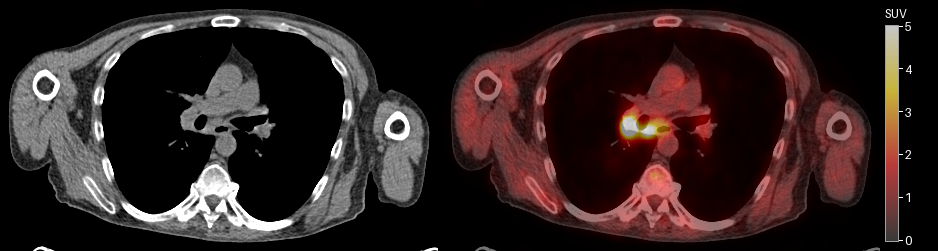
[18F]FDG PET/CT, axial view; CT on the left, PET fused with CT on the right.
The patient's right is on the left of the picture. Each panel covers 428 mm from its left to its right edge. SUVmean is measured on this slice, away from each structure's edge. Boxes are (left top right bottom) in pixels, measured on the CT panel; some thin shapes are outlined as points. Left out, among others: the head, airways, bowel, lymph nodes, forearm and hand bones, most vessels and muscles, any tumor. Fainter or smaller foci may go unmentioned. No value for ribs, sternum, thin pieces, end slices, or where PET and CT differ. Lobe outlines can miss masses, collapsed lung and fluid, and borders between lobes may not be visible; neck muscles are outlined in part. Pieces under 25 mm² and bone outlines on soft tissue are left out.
The slice passes through the chest.
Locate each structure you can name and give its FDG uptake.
[{"structure": "left lower lobe", "location": "(229 131 331 221)", "uptake": "SUVmean 0.3"}, {"structure": "right lower lobe", "location": "(107 126 213 213)", "uptake": "SUVmean 0.3"}, {"structure": "left upper lobe", "location": "(231 28 343 147)", "uptake": "SUVmean 0.2"}, {"structure": "right upper lobe", "location": "(103 28 230 145)", "uptake": "SUVmean 0.3"}, {"structure": "aorta", "location": "(214 65 240 90) and (215 132 236 156)", "uptake": "SUVmean 1.3"}, {"structure": "pulmonary artery", "location": "(197 80 259 115) and (260 123 273 138)", "uptake": "SUVmean 1.1"}, {"structure": "left deep back muscles", "location": "(215 219 245 236)", "uptake": "SUVmean 0.9"}, {"structure": "right deep back muscles", "location": "(180 216 205 230)"}, {"structure": "left humerus", "location": "(385 111 409 140)", "uptake": "SUVmean 0.6"}, {"structure": "right humerus", "location": "(33 70 58 100)", "uptake": "SUVmean 0.8"}, {"structure": "right scapula", "location": "outline 86,176 113,204 113,212 104,208 89,190 84,182"}, {"structure": "sternum", "location": "(211 16 239 26)"}, {"structure": "vertebrae (parts of two levels)", "location": "(197 165 233 196) and (178 197 208 219) and (217 200 226 210) and (204 214 217 227) and (229 216 240 224)", "uptake": "SUVmean 2.1"}, {"structure": "right ribs", "location": "(141 26 168 38) and (104 54 119 68) and (95 88 103 104) and (95 122 103 141) and (103 159 113 181) and outline 193,185 197,192 196,200 171,218 147,221 127,212 123,205 128,203 146,214 162,214 185,200"}, {"structure": "left ribs", "location": "(281 23 305 35) and (332 59 347 75) and (343 100 350 119) and (331 139 340 158) and (312 177 327 201) and outline 234,183 237,185 235,200 251,217 263,222 290,222 270,230 244,224 228,202"}]
Focal uptake in the chest, near the midline, at (177 113 226 139): peak above SUV 5, the top of the scale.